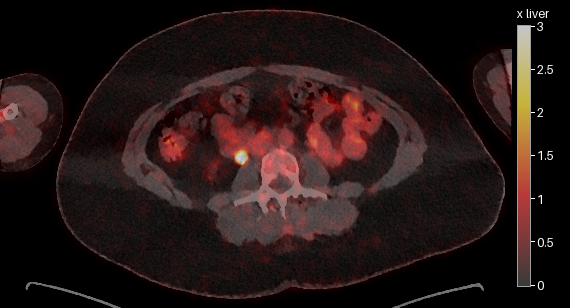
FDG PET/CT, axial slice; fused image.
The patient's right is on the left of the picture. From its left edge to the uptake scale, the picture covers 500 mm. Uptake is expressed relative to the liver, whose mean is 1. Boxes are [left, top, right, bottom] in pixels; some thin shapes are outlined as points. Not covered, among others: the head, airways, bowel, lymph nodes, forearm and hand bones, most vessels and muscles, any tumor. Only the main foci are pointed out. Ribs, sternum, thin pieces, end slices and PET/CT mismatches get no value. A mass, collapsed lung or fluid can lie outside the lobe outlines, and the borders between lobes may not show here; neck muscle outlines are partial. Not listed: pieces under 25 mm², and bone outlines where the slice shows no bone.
The slice passes through the abdomen.
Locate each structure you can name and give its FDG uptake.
The aorta is at [276, 131, 294, 148], about 0.7 x liver. The IVC is at [255, 142, 272, 153]. Left paraspinal muscles, [289, 196, 353, 237], about 0.2 x liver. The right paraspinal muscles are at [220, 204, 280, 242], about 0.1 x liver. Left psoas muscle [300, 153, 328, 186]: about 0.1 x liver. Right psoas muscle, [234, 158, 257, 189], about 0.1 x liver. The vertebra is at outline 275,151 289,152 298,163 297,179 273,177 268,183 272,191 281,195 297,186 297,196 288,197 284,206 284,222 281,206 275,197 235,205 238,198 259,193 262,158 and [316, 192, 324, 197], about 0.7 x liver.
Further areas of uptake in the abdomen or pelvis: [235, 151, 247, 163]; peak above the display maximum of 3 x liver.